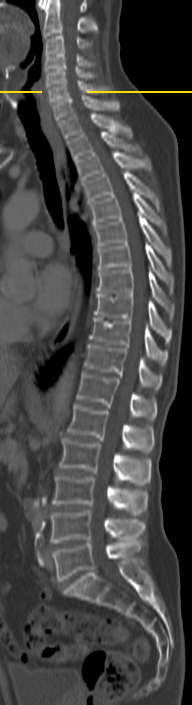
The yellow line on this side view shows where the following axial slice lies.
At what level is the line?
The slice is at C6.
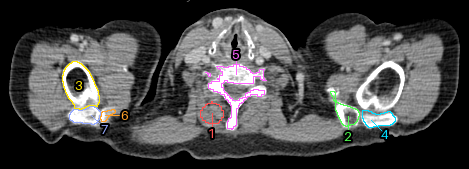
Axial CT, soft-tissue window.
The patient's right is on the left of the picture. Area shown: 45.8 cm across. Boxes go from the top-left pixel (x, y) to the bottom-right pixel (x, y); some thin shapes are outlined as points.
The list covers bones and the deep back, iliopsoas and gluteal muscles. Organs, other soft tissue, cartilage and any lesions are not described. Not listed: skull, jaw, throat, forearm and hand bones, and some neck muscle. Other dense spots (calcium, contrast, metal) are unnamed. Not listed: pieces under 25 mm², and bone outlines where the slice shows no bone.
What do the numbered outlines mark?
1: right deep back muscles (part)
2: left clavicle
3: right humerus
4: left scapula
5: C6 vertebra
6: right clavicle
7: right scapula
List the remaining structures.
Part of C7: (256, 86) to (264, 89)
Left humerus: (356, 61) to (404, 113)
Left deep back muscles (part): (240, 103) to (264, 128)